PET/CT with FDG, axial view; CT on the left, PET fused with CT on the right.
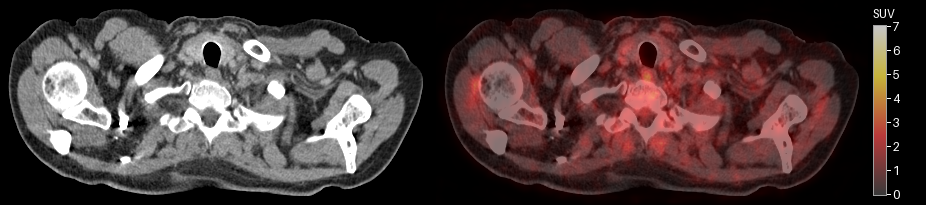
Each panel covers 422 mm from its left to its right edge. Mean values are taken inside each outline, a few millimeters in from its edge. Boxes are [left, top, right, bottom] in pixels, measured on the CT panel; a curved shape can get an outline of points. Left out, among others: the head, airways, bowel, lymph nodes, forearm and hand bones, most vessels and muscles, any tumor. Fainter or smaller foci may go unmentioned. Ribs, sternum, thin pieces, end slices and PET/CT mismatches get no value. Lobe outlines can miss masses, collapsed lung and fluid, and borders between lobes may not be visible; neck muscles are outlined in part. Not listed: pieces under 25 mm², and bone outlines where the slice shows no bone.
Level of the thoracic inlet.
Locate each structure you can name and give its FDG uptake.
Outlined structures:
- Left thyroid lobe: [209, 34, 234, 64]; SUVmean 1.5
- Right thyroid lobe: [185, 33, 208, 61]; SUVmean 1.5
- Left deep back muscles: [215, 132, 249, 160]; SUVmean 1.6
- Right deep back muscles: [172, 129, 205, 156]; SUVmean 1.8
- Left clavicle: [243, 39, 269, 60]; SUVmean 0.9
- Right clavicle: [136, 54, 164, 83]; SUVmean 0.8
- Right humerus: [42, 62, 86, 110]; SUVmean 0.6
- Left scapula: outline 354,95 367,101 370,114 351,131 356,149 355,169 349,172 344,155 334,140 310,140 325,133 328,123; SUVmean 1.2
- Right scapula: [60, 98, 110, 128] and [50, 131, 71, 154]; SUVmean 0.9
- Vertebrae (parts of two levels): [189, 81, 231, 109] and outline 187,109 194,110 200,118 200,125 207,129 214,127 224,112 228,112 233,120 243,124 245,129 243,131 221,129 217,134 209,139 206,132 199,126 198,121 189,119 188,122 191,123 191,126 175,133 170,128 170,124 175,118 183,117; SUVmean 2.3
- Right ribs: [185, 84, 190, 91] and [145, 87, 175, 102] and [159, 114, 172, 124]
- Left ribs: [269, 83, 283, 97] and [232, 100, 281, 129]
A focus of increased uptake lies in the lower neck, near the midline, next to the spine, at [207, 73, 214, 82]; peak SUV 3.5 in this picture. At the edge of a vertebra, degenerative change or muscle can take up FDG; infection, inflammation or a tumor can look the same.